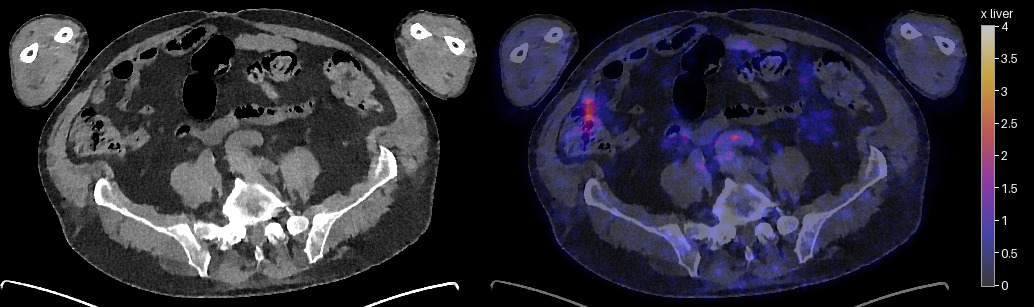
PET/CT with FDG, transverse slice; left: CT; right: fused PET/CT.
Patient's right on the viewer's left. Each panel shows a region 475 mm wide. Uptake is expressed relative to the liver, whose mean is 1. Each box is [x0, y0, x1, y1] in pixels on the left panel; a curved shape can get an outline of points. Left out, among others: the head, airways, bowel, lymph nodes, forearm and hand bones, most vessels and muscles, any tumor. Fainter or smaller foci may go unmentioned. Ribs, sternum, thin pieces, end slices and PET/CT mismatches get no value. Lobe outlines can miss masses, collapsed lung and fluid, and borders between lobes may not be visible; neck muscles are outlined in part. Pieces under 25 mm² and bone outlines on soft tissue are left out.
The slice passes through the pelvis.
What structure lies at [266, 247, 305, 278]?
Left deep back muscles, mean uptake 0.4 times the liver's.
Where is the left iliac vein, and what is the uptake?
At [229, 151, 268, 186]; mean uptake 0.5 times the liver's.
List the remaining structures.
Right gluteus medius: [98, 210, 185, 259]; mean uptake 0.2 times the liver's
Left psoas: [279, 151, 317, 192]; mean uptake 0.2 times the liver's
Left ilium: outline 381,145 394,156 397,173 368,198 334,220 326,234 322,256 310,263 304,250 313,217 318,213 342,210 367,189 375,175; mean uptake 0.4 times the liver's
Sacrum: [193, 213, 271, 239] and [287, 216, 308, 235] and [266, 224, 282, 233]; mean uptake 0.3 times the liver's
Right deep back muscles: [212, 247, 252, 281]; mean uptake 0.3 times the liver's
Vertebra: [223, 179, 285, 216] and [229, 236, 240, 244] and [269, 236, 275, 243] and [255, 248, 262, 256]; mean uptake 0.4 times the liver's
Right iliac artery: [198, 150, 214, 166]
Right ilium: outline 101,177 108,180 112,192 135,213 163,227 188,225 200,249 208,251 206,275 199,275 189,263 183,245 168,233 98,204 93,191; mean uptake 0.4 times the liver's
Right iliac vein: [209, 168, 222, 187]
Left iliacus: outline 372,154 375,156 375,169 368,184 342,206 321,210 318,207 323,200 346,193 353,183 363,178
Right psoas: [173, 163, 212, 202]; mean uptake 0.2 times the liver's
Right iliacus: [130, 203, 182, 223]
Right gluteus maximus: [161, 262, 188, 275]
Left gluteus medius: outline 386,183 391,185 392,198 385,212 363,232 339,246 327,246 327,239 338,220 360,207; mean uptake 0.2 times the liver's
Left iliac artery: outline 241,131 251,131 262,137 258,144 243,146 242,149 249,156 263,157 274,163 277,167 275,172 264,172 248,156 227,149 230,137; mean uptake 1.2 times the liver's
There is also increased uptake at [96, 100, 102, 121] (peak uptake 2.5 times the liver's mean), outside the named organs.